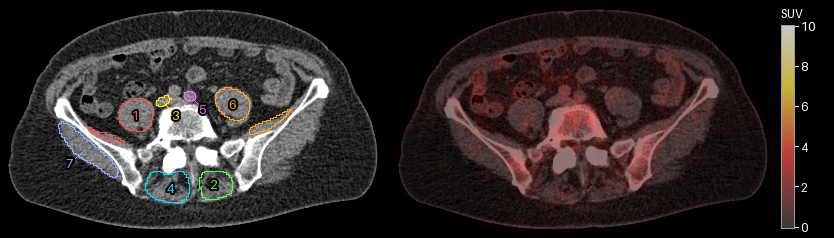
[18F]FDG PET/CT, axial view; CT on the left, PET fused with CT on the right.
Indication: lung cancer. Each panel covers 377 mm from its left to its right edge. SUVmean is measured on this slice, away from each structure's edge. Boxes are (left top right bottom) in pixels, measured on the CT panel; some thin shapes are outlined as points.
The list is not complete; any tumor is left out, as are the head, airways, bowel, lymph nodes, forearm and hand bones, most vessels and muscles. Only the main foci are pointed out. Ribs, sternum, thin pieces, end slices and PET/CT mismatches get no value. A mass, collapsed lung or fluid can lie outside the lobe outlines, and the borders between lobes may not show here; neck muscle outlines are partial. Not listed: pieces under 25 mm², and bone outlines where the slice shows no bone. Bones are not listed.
Pelvis.
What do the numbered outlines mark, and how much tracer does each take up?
1: right psoas and iliacus, SUVmean 0.9
2: left deep back muscles, SUVmean 0.7
3: right common iliac vein
4: right deep back muscles, SUVmean 0.6
5: left common iliac artery
6: left psoas and iliacus, SUVmean 0.7
7: right gluteus medius, SUVmean 0.6
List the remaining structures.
Right common iliac artery: (169 84 180 97)
Left common iliac vein: (170 97 189 105)
Left gluteus maximus: (267 164 292 179)
Left gluteus medius: (264 100 321 168); SUVmean 0.6